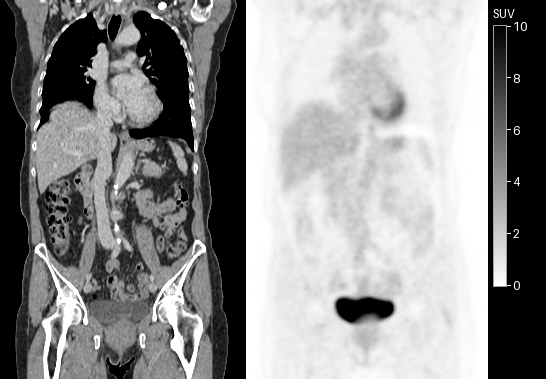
FDG PET/CT, coronal reformat; CT on the left, PET in inverted gray scale on the right.
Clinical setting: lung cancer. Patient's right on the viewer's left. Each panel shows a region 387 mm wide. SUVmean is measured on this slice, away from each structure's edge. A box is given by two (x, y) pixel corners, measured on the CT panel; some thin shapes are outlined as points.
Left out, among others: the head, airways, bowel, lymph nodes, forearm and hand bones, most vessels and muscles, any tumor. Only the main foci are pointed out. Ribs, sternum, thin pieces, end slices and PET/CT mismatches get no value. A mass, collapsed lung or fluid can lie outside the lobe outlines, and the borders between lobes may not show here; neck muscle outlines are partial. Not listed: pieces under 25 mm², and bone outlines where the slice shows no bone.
The plane lies in the middle of the trunk.
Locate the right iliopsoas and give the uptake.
Outline (90, 231) (94, 235) (93, 258) (81, 286) (76, 288) (57, 271) (57, 268) (51, 262) (51, 257) (60, 265) (76, 268) (79, 265) (82, 250); SUVmean 0.9.
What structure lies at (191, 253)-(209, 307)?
Left gluteus medius, SUVmean 0.8.
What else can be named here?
Liver: (36, 101)-(99, 192) and (107, 133)-(115, 151); SUVmean 2.5
Left ventricle: (130, 90)-(153, 117); SUVmean 3.6, above the liver
Right atrium: (93, 84)-(120, 119); SUVmean 1.9, below the liver
Left atrium: (111, 73)-(142, 110); SUVmean 2.2, similar to the liver
Right upper lobe: (47, 15)-(105, 70); SUVmean 0.6, well below the liver
Right iliac artery: (86, 274)-(90, 280)
Right femur: (42, 304)-(80, 378); SUVmean 0.8
Spleen: (168, 141)-(187, 173)
Left upper lobe: (133, 13)-(187, 98); SUVmean 0.6, well below the liver
Right inferior pubic (ischiopubic) ramus: (94, 334)-(99, 348)
Aorta: (114, 152)-(132, 188) and (116, 28)-(139, 44); SUVmean 2.2, similar to the liver
Left clavicle: (158, 2)-(164, 8)
Right ilium and acetabulum: outline (40, 242) (44, 244) (46, 254) (56, 271) (75, 287) (86, 311) (86, 324) (83, 322) (83, 315) (75, 307) (57, 303) (57, 295) (59, 293) (53, 276) (45, 261) (34, 250); SUVmean 1.1
Right lower lobe: (39, 71)-(91, 127); SUVmean 0.5, well below the liver
Right gluteus medius: (29, 263)-(44, 314); SUVmean 0.9
Left iliopsoas: outline (137, 227) (143, 227) (148, 231) (161, 266) (171, 265) (190, 248) (190, 256) (187, 262) (162, 284) (157, 284) (151, 270) (144, 262) (137, 241); SUVmean 0.8
Right common iliac vein: (102, 242)-(110, 249)
Right iliac vein: (84, 281)-(90, 292)
Myocardium: outline (144, 86) (151, 86) (156, 92) (161, 101) (161, 110) (154, 121) (140, 127) (139, 125) (133, 125) (128, 117) (128, 111) (137, 118) (145, 118) (152, 112) (153, 101) (148, 92) (144, 91); SUVmean 3.8, above the liver
Left thyroid lobe: (122, 8)-(124, 12)
Left adrenal gland: (135, 161)-(139, 173)
Portal and splenic vein: (68, 152)-(83, 155) and (142, 159)-(147, 162)
Left ilium and acetabulum: outline (194, 240) (199, 240) (205, 250) (193, 259) (184, 274) (181, 283) (182, 303) (167, 301) (160, 309) (155, 311) (156, 318) (152, 320) (153, 306) (157, 296) (166, 281) (170, 280) (188, 262) (193, 250); SUVmean 1.0
Right middle lobe: (47, 68)-(94, 89); SUVmean 0.8, well below the liver
Left lower lobe: (129, 86)-(193, 149); SUVmean 0.5, well below the liver
Left humerus: (191, 0)-(212, 22); SUVmean 0.7
Stomach: (137, 139)-(154, 151); SUVmean 2.8, similar to the liver
Urinary bladder: (90, 298)-(147, 324); peak above SUV 10, the top of the scale
Left common iliac artery: (121, 236)-(131, 250)
Right ribs: (76, 13)-(86, 20) and (61, 24)-(67, 31) and (51, 39)-(56, 46) and (45, 54)-(50, 61) and (40, 71)-(44, 80) and (38, 88)-(40, 95) and (36, 103)-(40, 112) and (34, 120)-(39, 130) and (32, 143)-(35, 151) and (31, 169)-(34, 173)
Vertebra: (115, 0)-(120, 1)
Right gluteus minimus: (43, 266)-(54, 310); SUVmean 0.9
Left inferior pubic (ischiopubic) ramus: (138, 334)-(143, 348)
Left ribs: (151, 15)-(159, 20) and (171, 26)-(178, 33) and (180, 41)-(185, 48) and (185, 53)-(190, 61) and (188, 68)-(192, 74) and (189, 83)-(193, 91) and (189, 99)-(193, 110) and (191, 116)-(195, 127) and (194, 141)-(197, 151) and (194, 163)-(197, 172)
Pancreas: (142, 161)-(162, 175); SUVmean 1.5, below the liver
Right common iliac artery: (111, 238)-(119, 256)
Left iliac artery: (149, 274)-(153, 280)
Left gluteus minimus: (183, 268)-(193, 309); SUVmean 0.8
Left femur: (158, 300)-(201, 378); SUVmean 0.8
Inferior vena cava: (92, 111)-(112, 239); SUVmean 1.9, below the liver
Left iliac vein: (149, 281)-(155, 292)
Pulmonary artery: (111, 53)-(136, 68); SUVmean 2.2, similar to the liver